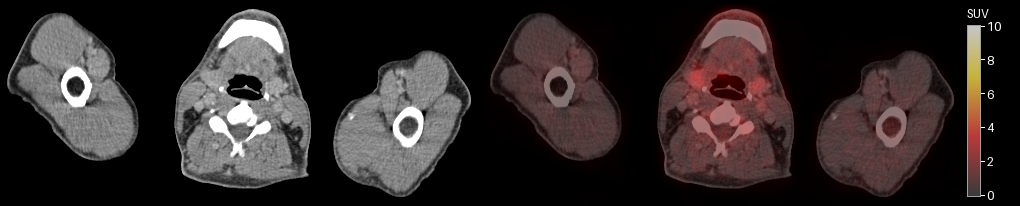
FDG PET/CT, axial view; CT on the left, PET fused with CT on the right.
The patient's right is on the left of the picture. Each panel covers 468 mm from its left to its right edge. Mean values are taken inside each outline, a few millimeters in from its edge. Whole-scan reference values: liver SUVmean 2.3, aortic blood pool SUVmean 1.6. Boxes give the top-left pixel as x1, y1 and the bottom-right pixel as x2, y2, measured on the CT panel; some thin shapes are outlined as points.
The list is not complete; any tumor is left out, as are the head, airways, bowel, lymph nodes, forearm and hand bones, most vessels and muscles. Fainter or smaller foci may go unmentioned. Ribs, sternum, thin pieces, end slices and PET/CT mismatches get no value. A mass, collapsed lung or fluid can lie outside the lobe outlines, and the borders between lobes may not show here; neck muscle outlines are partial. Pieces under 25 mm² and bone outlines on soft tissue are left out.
Level of the middle cervical spine.
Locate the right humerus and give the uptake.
At x1=62 y1=67 x2=90 y2=107; SUVmean 0.5.
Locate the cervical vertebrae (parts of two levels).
At x1=232 y1=103 x2=251 y2=122 and x1=228 y1=113 x2=234 y2=123 and x1=211 y1=117 x2=231 y2=137 and x1=248 y1=117 x2=256 y2=125 and x1=248 y1=121 x2=270 y2=139 and x1=211 y1=123 x2=225 y2=132 and x1=231 y1=140 x2=243 y2=156.
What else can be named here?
Left humerus: x1=393 y1=107 x2=422 y2=148; SUVmean 1.0
There is a focus of increased uptake at the level of the middle of the neck, right of the midline, in front of the spine (peak SUV 3.5 in this picture), at x1=210 y1=73 x2=216 y2=81.